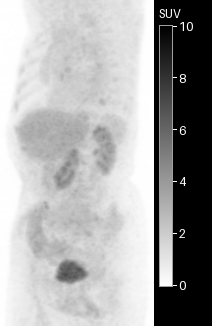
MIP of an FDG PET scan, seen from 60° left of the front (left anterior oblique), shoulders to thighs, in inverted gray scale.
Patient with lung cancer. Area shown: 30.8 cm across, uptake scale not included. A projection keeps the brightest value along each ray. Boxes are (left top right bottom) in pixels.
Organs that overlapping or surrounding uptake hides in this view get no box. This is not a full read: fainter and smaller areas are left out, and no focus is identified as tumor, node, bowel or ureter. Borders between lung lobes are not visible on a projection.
Liver (15 108 92 186): around SUV 2.9 as projected. Left kidney (86 122 118 188): SUV up to 4.7 here. Right kidney (42 161 80 200): SUV up to 5.0 here. Bladder, (51 259 90 285), SUV up to 7.2 here.